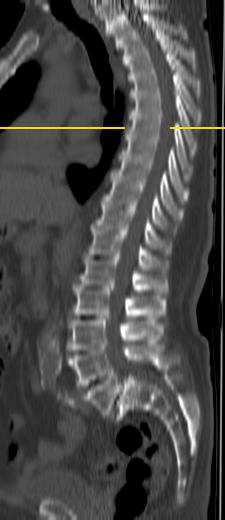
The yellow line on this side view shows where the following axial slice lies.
The line runs through the body of T7.
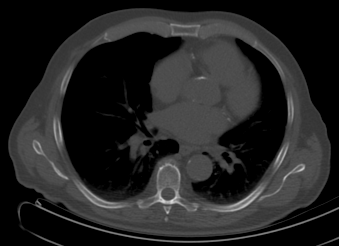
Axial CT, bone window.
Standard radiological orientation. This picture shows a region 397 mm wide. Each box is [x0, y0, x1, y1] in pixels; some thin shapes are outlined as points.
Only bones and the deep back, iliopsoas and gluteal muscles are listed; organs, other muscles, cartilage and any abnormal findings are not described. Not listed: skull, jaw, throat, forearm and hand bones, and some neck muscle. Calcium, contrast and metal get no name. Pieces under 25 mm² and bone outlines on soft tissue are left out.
| Structure | Location |
|---|---|
| part of T6 | [163, 206, 170, 213] |
| T7 vertebra | outline 167,163 175,166 179,172 179,196 190,202 195,210 189,211 178,203 166,204 159,201 145,208 139,207 145,199 157,192 158,170 |
| left 4th rib | [259, 48, 283, 77] |
| left 5th rib | [288, 98, 292, 123] |
| left 6th rib | [273, 144, 287, 171] |
| left 7th rib | outline 258,187 261,187 260,192 247,205 232,211 204,209 193,203 195,201 211,206 229,206 243,200 |
| right 4th rib | [93, 41, 99, 44] |
| right 5th rib | [60, 69, 71, 94] |
| right 6th rib | [54, 119, 62, 150] |
| right 7th rib | outline 78,183 103,201 128,204 138,199 143,200 137,205 134,203 119,208 100,206 84,195 77,186 |
| sternum | [169, 23, 199, 36] |
| left scapula | outline 299,164 304,165 304,168 301,171 289,174 277,192 258,200 260,196 274,192 281,185 284,176 |
| right scapula | outline 34,140 40,144 45,155 68,179 61,177 55,171 51,163 42,154 35,151 33,147 |
| left deep back muscles | [171, 207, 204, 223] |
| right deep back muscles | [129, 205, 162, 220] |